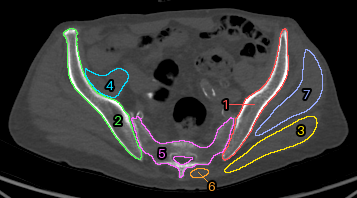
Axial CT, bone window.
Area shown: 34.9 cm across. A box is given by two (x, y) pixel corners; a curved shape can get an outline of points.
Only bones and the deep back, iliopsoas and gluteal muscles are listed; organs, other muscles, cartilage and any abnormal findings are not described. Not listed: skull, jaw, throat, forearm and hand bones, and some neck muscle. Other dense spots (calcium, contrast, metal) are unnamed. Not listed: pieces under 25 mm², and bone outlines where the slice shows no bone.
The slice passes through the pelvis.
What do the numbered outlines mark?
1: left iliac bone
2: right iliac bone
3: left gluteus maximus
4: right iliopsoas muscle
5: sacrum
6: left paraspinal muscles
7: left gluteus medius
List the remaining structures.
Right paraspinal muscles: (154, 167)-(174, 177)
Right gluteus maximus: outline (38, 119) (58, 122) (98, 139) (133, 159) (146, 173) (134, 172) (99, 155) (56, 143) (36, 125)
Right gluteus medius: outline (45, 58) (50, 60) (52, 79) (60, 94) (82, 113) (102, 124) (109, 133) (107, 136) (69, 121) (45, 117) (33, 109) (31, 89) (37, 68)
Left gluteus minimus: outline (293, 38) (304, 47) (301, 72) (291, 91) (270, 106) (288, 76) (288, 43)
Right gluteus minimus: outline (59, 45) (63, 48) (66, 77) (94, 111) (93, 115) (69, 98) (56, 81) (53, 60)
Left iliopsoas muscle: outline (276, 36) (278, 43) (269, 75) (257, 90) (246, 90) (234, 78) (234, 66) (240, 61) (253, 66) (263, 64)